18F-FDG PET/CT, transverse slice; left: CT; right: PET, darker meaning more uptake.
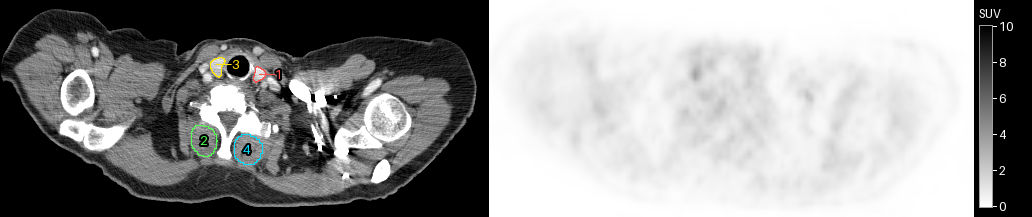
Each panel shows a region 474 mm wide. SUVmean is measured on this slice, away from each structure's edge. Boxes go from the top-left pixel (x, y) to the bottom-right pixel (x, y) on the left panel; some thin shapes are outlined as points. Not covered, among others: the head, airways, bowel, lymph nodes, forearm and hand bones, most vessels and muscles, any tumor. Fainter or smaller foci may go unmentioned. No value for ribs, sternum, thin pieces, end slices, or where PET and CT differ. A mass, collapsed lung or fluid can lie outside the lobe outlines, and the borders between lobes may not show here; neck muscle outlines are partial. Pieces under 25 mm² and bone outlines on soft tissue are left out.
Level of the lower cervical spine.
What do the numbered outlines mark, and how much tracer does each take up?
1: left thyroid lobe
2: right deep back muscles (part), SUVmean 1.2
3: right thyroid lobe
4: left deep back muscles (part), SUVmean 1.2
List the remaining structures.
Left clavicle: (290, 80) to (313, 111)
Right clavicle: (83, 125) to (128, 149); SUVmean 0.9
Left humerus: (364, 94) to (411, 142); SUVmean 0.6
Right humerus: (61, 69) to (93, 117); SUVmean 0.7
Left scapula: (335, 125) to (383, 159) and (372, 160) to (391, 182); SUVmean 0.9
Right scapula: (61, 117) to (88, 141); SUVmean 0.8
Vertebrae (parts of three levels): (214, 86) to (236, 93) and outline (212, 89) (220, 97) (239, 94) (244, 102) (257, 109) (254, 116) (249, 115) (254, 110) (251, 107) (243, 111) (253, 130) (236, 131) (228, 146) (228, 158) (218, 155) (220, 129) (203, 119) (200, 109) (191, 105) (191, 102) (196, 102) (211, 106) and (248, 116) to (270, 136); SUVmean 1.7